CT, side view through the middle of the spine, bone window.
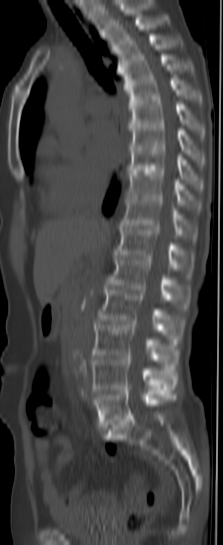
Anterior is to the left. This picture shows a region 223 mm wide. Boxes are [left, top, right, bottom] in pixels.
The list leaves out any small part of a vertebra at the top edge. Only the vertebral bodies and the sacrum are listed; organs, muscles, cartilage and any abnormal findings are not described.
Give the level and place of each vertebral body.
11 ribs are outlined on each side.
Numbering runs down from C1 and counts 12 vertebrae as thoracic, with or without ribs. That leaves five lumbar vertebrae above the sacrum. Such a spine can be numbered in other ways too.
[{"structure": "T1", "location": "[81, 0, 99, 14] (cut by the top edge)"}, {"structure": "T2", "location": "[94, 13, 112, 30]"}, {"structure": "T3", "location": "[107, 28, 126, 46]"}, {"structure": "T4", "location": "[120, 44, 140, 64]"}, {"structure": "T5", "location": "[124, 60, 150, 84]"}, {"structure": "T6", "location": "[129, 80, 159, 104]"}, {"structure": "T7", "location": "[133, 105, 162, 124]"}, {"structure": "T8", "location": "[134, 125, 164, 149]"}, {"structure": "T9", "location": "[131, 155, 161, 169]"}, {"structure": "T10", "location": "[129, 173, 161, 199]"}, {"structure": "T11", "location": "[124, 200, 159, 224]"}, {"structure": "T12", "location": "[117, 230, 156, 254]"}, {"structure": "L1", "location": "[109, 260, 149, 289]"}, {"structure": "L2", "location": "[100, 290, 140, 320]"}, {"structure": "L3", "location": "[95, 325, 132, 354]"}, {"structure": "L4", "location": "[94, 360, 128, 389]"}, {"structure": "L5", "location": "[96, 395, 128, 424]"}, {"structure": "sacrum and coccyx", "location": "[104, 410, 201, 534]"}]